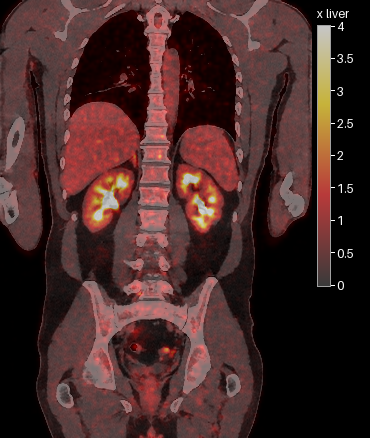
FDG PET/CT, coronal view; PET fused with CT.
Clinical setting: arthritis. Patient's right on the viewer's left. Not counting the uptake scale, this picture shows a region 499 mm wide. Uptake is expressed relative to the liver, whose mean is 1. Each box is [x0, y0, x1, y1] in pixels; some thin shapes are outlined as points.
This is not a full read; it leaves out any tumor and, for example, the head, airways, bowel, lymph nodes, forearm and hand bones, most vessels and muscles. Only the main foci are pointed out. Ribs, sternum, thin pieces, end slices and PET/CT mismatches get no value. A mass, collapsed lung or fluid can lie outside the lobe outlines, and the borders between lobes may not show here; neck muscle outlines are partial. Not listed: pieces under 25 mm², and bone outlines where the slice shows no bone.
The plane lies in the back part of the trunk.
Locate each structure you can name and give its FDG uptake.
| Structure | Location | Uptake |
|---|---|---|
| right adrenal | [130, 154, 134, 167] | - |
| left kidney | [175, 164, 223, 231] | about 2.1 x liver |
| right kidney | [82, 168, 132, 231] | about 2.0 x liver |
| liver | [63, 100, 137, 193] | mean uptake on this slice 1.0 times the whole liver's mean |
| lower lobe of the left lung | [174, 60, 235, 142] | about 0.3 x liver |
| lower lobe of the right lung | [69, 51, 148, 135] | about 0.3 x liver |
| upper lobe of the left lung | [168, 10, 235, 82] | about 0.2 x liver |
| upper lobe of the right lung | [77, 10, 146, 69] | about 0.2 x liver |
| spleen | [180, 125, 237, 189] | about 1.0 x liver |
| stomach with its contents | [189, 138, 197, 145] | - |
| aorta | [163, 48, 179, 122] | about 0.8 x liver |
| left paraspinal muscles | [163, 0, 175, 8] | - |
| right paraspinal muscles | [139, 0, 153, 10] | - |
| left gluteus maximus | [218, 395, 246, 437] and [232, 325, 248, 378] | about 0.3 x liver |
| right gluteus maximus | [53, 405, 82, 437] and [49, 354, 57, 381] | about 0.3 x liver |
| left gluteus medius | [207, 287, 238, 372] | about 0.3 x liver |
| right gluteus medius | [51, 288, 90, 382] | about 0.3 x liver |
| left gluteus minimus | [208, 340, 221, 368] | - |
| right gluteus minimus | outline 91,332 93,333 93,339 87,356 79,367 76,377 72,378 72,374 79,364 80,355 87,346 88,335 | - |
| left psoas muscle | [169, 196, 187, 278] | about 0.3 x liver |
| left iliacus muscle | [190, 290, 198, 301] | - |
| right psoas muscle | [115, 193, 137, 282] | about 0.3 x liver |
| right iliacus muscle | [101, 290, 104, 294] | - |
| left iliac bone, acetabulum and ischium | [182, 277, 217, 392] | about 0.6 x liver |
| left ischiopubic ramus and ischium | [169, 397, 181, 411] | about 0.4 x liver |
| right iliac bone and acetabulum | [82, 280, 117, 388] | about 0.7 x liver |
| right ischiopubic ramus and ischium | [121, 399, 130, 411] | - |
| sacrum | [114, 300, 186, 328] | about 0.7 x liver |
| left femur | [226, 374, 239, 396] | about 0.1 x liver |
| right femur | [56, 382, 72, 407] and [82, 368, 96, 383] | about 0.1 x liver |
| left humerus | [280, 171, 293, 204] | about 0.2 x liver |
| right humerus | [4, 115, 23, 169] and [0, 175, 11, 192] | about 0.2 x liver |
| left scapula | outline 255,0 265,0 265,3 249,16 249,37 259,43 258,47 250,49 248,45 249,31 243,21 232,14 222,13 218,10 224,10 226,13 229,11 232,14 243,14 and [208, 3, 216, 9] | about 0.3 x liver |
| right scapula | outline 61,0 70,0 77,8 91,8 95,5 102,5 109,0 100,7 90,10 83,9 75,13 66,25 64,39 55,35 56,30 65,28 68,17 68,10 | about 0.3 x liver |
| vertebrae (parts of 16 levels) | [146, 4, 169, 14] and [145, 14, 169, 32] and [147, 33, 165, 47] and [149, 48, 163, 62] and [151, 63, 160, 75] and [149, 78, 162, 92] and [147, 93, 165, 107] and [145, 110, 167, 124] and [141, 126, 167, 142] and [141, 145, 169, 160] and [140, 164, 169, 182] and [138, 186, 168, 204] and [138, 209, 167, 228] and [135, 232, 167, 246] and [155, 250, 158, 252] and [158, 257, 169, 268] and [123, 258, 142, 268] and [147, 273, 158, 276] and [123, 279, 172, 298] | about 0.9 x liver |
| right ribs | [104, 4, 125, 18] and [138, 15, 142, 20] and [80, 38, 87, 48] and [71, 59, 76, 68] and [66, 78, 71, 85] and [63, 95, 69, 104] and [63, 110, 68, 120] and [65, 130, 68, 142] and [60, 158, 64, 169] and [63, 190, 64, 199] and [71, 215, 75, 221] | - |
| left ribs | [171, 15, 178, 22] and [168, 31, 169, 37] and [223, 36, 231, 45] and [232, 55, 237, 65] and [235, 71, 241, 82] and [236, 86, 241, 98] and [235, 103, 240, 114] and [235, 123, 239, 135] and [236, 149, 242, 162] and [238, 181, 241, 192] and [232, 213, 235, 222] | - |
Increased uptake in or close to the left kidney lies at [180, 173, 199, 192], [191, 194, 215, 228] and [207, 185, 216, 203]; brightest of these: peak above the display maximum of 4 x liver. Increased uptake in or close to the right kidney lies at [90, 174, 128, 224] and [105, 176, 112, 182]; brightest of these: peak above the display maximum of 4 x liver.